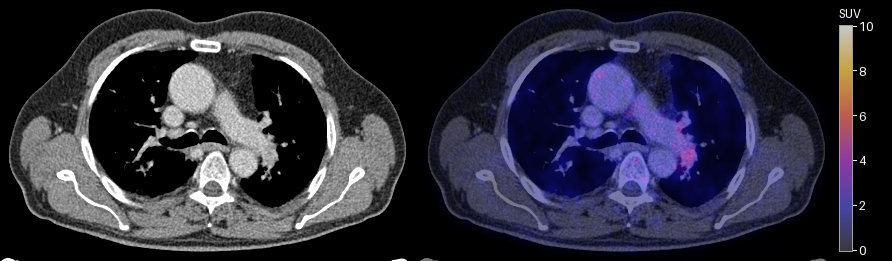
18F-FDG PET/CT, axial view; left: CT; right: fused PET/CT.
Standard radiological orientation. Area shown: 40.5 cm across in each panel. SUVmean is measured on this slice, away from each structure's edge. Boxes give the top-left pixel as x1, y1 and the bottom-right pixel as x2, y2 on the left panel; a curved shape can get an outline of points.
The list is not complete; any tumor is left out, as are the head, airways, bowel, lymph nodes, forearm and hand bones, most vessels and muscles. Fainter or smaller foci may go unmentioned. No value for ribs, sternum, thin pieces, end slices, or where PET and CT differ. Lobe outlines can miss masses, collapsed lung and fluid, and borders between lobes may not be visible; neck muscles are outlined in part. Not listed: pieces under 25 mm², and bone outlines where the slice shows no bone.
Chest.
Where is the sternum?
At x1=191 y1=39 x2=219 y2=51.
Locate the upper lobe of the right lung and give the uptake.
At x1=90 y1=51 x2=195 y2=194; mean SUV 0.9.
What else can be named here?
Right paraspinal muscles: x1=170 y1=201 x2=206 y2=225; mean SUV 0.8
Left scapula: outline 358,167 363,170 363,175 348,187 339,200 307,219 301,227 296,226 304,216 316,213 336,200 346,187 350,174
Left paraspinal muscles: x1=214 y1=205 x2=247 y2=228; mean SUV 0.9
Pulmonary artery: x1=214 y1=92 x2=267 y2=150; mean SUV 2.2
Aorta: x1=170 y1=63 x2=215 y2=111 and x1=228 y1=148 x2=257 y2=176; mean SUV 2.0
Lower lobe of the left lung: x1=241 y1=161 x2=306 y2=205; mean SUV 1.0
Right scapula: outline 62,170 71,171 78,190 91,201 109,208 127,227 121,228 116,217 107,209 84,199 76,191 72,181 59,178 57,174
Vertebra: x1=190 y1=152 x2=233 y2=211; mean SUV 2.1
Upper lobe of the left lung: x1=253 y1=55 x2=326 y2=177; mean SUV 0.9
Left ribs: x1=282 y1=58 x2=310 y2=82 and x1=327 y1=117 x2=335 y2=154 and x1=308 y1=169 x2=324 y2=197
Lower lobe of the right lung: outline 191,161 195,163 195,167 178,187 155,196 141,196 161,186 186,168
Right ribs: x1=88 y1=49 x2=137 y2=103 and x1=82 y1=138 x2=96 y2=173 and x1=102 y1=178 x2=133 y2=204
A focus of increased uptake lies in the chest, left of the midline, next to the upper lobe of the left lung and the pulmonary artery, at x1=263 y1=148 x2=274 y2=162; SUV up to 4.3 here.